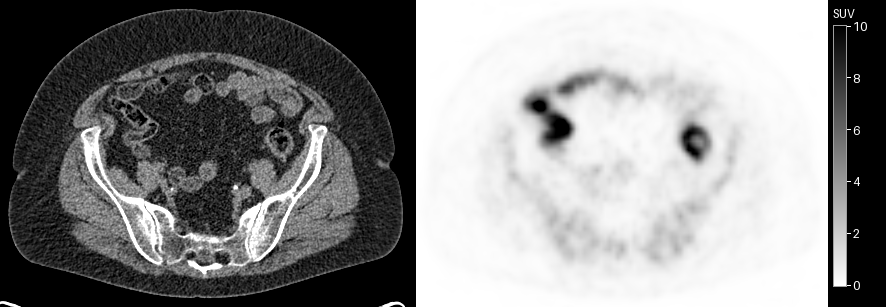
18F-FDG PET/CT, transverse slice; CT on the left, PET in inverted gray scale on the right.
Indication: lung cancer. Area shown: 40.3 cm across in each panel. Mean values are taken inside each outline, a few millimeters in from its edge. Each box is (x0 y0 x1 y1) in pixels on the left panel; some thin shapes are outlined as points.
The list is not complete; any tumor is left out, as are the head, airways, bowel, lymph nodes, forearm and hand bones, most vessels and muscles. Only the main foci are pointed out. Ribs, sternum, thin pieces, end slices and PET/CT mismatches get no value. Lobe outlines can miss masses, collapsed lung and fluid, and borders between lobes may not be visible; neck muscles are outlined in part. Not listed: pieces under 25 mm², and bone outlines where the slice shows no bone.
Pelvic level.
The right iliac artery is at (154 161 163 171). Left iliac vein: (237 184 251 198). The right iliac vein is at (158 175 166 189). Right deep back muscles at (170 263 197 275). The left gluteus maximus is at outline 338,219 348,219 351,223 350,232 342,239 279,268 255,271 287,244 316,235, SUVmean about 0.5. Right gluteus maximus, outline 77,221 122,244 151,264 154,271 141,271 81,242 70,229, SUVmean about 0.4. The left gluteus medius is at outline 335,147 345,150 350,159 353,203 343,211 321,218 310,228 284,237 291,219 334,177, SUVmean about 0.6. Right gluteus medius (58 163 125 235): SUVmean about 0.7. Left gluteus minimus outline 326,138 330,139 333,150 330,177 310,200 298,205 298,199 320,171: SUVmean about 0.6. Right gluteus minimus at outline 78,149 82,153 83,162 89,174 109,200 100,197 84,183 78,168. The left iliopsoas is at outline 307,136 311,138 310,149 296,182 290,188 279,194 266,194 250,180 250,170 261,159 273,164 279,178 300,154, SUVmean about 0.8. The right iliopsoas is at (101 156 157 195), SUVmean about 0.8. Left ilium outline 309,126 326,129 320,144 319,171 291,207 273,248 259,260 254,260 250,257 249,240 258,206 264,199 286,192 297,182 311,149: SUVmean about 1.9. Right ilium, outline 93,126 100,127 97,136 100,162 112,185 124,195 142,198 148,204 146,211 153,219 157,243 154,249 159,255 159,263 150,262 138,251 117,204 87,168 81,133, SUVmean about 1.9. Sacrum, (147 204 257 275), SUVmean about 1.9.
Further areas of uptake in the abdomen or pelvis: (108 91 157 147), (264 122 293 161), (140 74 180 94) and (203 82 210 87); brightest of these: peak over SUV 10, where the scale ends.